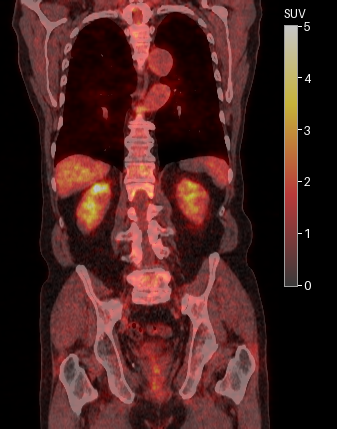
PET/CT with FDG, coronal slice; fused image.
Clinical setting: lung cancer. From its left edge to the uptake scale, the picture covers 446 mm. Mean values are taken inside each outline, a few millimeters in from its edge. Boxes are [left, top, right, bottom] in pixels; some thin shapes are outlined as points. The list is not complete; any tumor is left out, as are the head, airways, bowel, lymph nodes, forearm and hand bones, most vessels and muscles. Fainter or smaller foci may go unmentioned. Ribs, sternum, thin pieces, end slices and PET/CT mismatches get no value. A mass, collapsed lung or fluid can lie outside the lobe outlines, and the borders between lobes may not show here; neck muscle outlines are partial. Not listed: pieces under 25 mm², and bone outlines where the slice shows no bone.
The plane lies in the back part of the trunk.
| Structure | Location | Uptake |
|---|---|---|
| urinary bladder | [140, 343, 158, 355] | peak SUV 1.8 in this picture |
| left kidney | [176, 180, 208, 224] | SUVmean about 2.5 |
| right kidney | [76, 184, 110, 233] | SUVmean about 2.8 |
| liver | [56, 155, 109, 198] | SUVmean about 2.1 |
| left lower lobe | [155, 67, 227, 169] | SUVmean about 0.4 |
| right lower lobe | [54, 71, 135, 169] | SUVmean about 0.5 |
| left upper lobe | [155, 13, 213, 80] | SUVmean about 0.3 |
| right upper lobe | [67, 19, 133, 87] | SUVmean about 0.4 |
| spleen | [178, 157, 226, 188] | SUVmean about 1.2 |
| aorta | [143, 84, 169, 111] and [148, 49, 172, 76] | SUVmean about 1.5 |
| left deep back muscles | [147, 0, 153, 1] | - |
| right deep back muscles | [111, 0, 125, 5] | - |
| left gluteus medius | [215, 262, 252, 342] | SUVmean about 0.8 |
| right gluteus medius | [51, 274, 83, 361] | SUVmean about 0.9 |
| left gluteus minimus | [208, 296, 228, 342] | SUVmean about 0.8 |
| right gluteus minimus | [82, 305, 95, 349] | SUVmean about 1.0 |
| left iliacus | [190, 272, 205, 293] | SUVmean about 0.9 |
| left psoas | [158, 193, 166, 203] | - |
| right psoas | [114, 189, 125, 231] | SUVmean about 0.9 |
| right iliacus | [93, 277, 106, 295] | - |
| left ilium, acetabulum and ischium | outline 215,251 219,255 219,259 205,306 207,307 207,317 216,346 200,371 193,394 188,398 182,398 178,390 187,374 190,343 192,342 192,332 194,331 192,320 185,312 186,303 189,296 197,298 206,289 209,278 209,255 | SUVmean about 0.9 |
| right ilium, acetabulum and ischium | outline 77,264 83,266 95,297 100,302 111,302 111,308 116,315 116,319 111,326 111,338 116,347 123,377 133,393 133,398 128,404 120,400 111,391 106,369 96,361 94,351 96,311 79,275 75,271 | SUVmean about 0.8 |
| sacrum | [131, 290, 169, 304] and [112, 300, 120, 316] and [182, 298, 184, 306] | SUVmean about 1.3 |
| left femur | [215, 345, 254, 404] | SUVmean about 0.5 |
| right femur | [59, 354, 96, 415] | SUVmean about 0.5 |
| left scapula | outline 201,0 206,0 207,4 223,4 226,9 232,88 230,100 225,98 229,74 225,24 210,8 203,6 | SUVmean about 0.8 |
| right scapula | outline 21,0 41,0 41,1 39,2 39,8 42,14 43,15 45,15 46,18 48,19 49,21 58,21 59,19 64,19 64,21 62,21 61,23 59,23 58,25 56,25 55,27 53,27 52,28 49,35 47,37 47,40 46,41 46,46 45,47 45,53 46,54 46,57 47,58 47,81 48,82 48,89 50,92 50,95 53,97 55,101 55,106 53,106 51,102 51,99 49,96 49,94 48,93 48,90 46,87 46,60 45,59 45,39 46,38 46,28 44,27 37,13 35,12 35,11 33,10 33,9 31,8 30,6 26,6 24,5 23,2 21,1 | SUVmean about 0.6 |
| vertebrae (parts of 15 levels) | [138, 0, 142, 1] and [123, 4, 133, 12] and [137, 4, 149, 10] and outline 153,9 155,10 149,15 146,21 146,27 144,25 142,27 129,27 128,22 117,14 117,11 126,15 130,13 131,23 141,24 143,11 152,11 and [129, 28, 149, 42] and [134, 43, 148, 55] and [134, 56, 144, 65] and [131, 118, 144, 123] and [126, 126, 150, 141] and [125, 142, 151, 160] and [124, 163, 154, 183] and [126, 184, 152, 199] and [147, 204, 160, 218] and [128, 208, 135, 218] and [147, 219, 172, 243] and [117, 223, 140, 244] and [152, 240, 168, 258] and [122, 244, 141, 261] and [127, 268, 170, 289] | SUVmean about 1.7 |
| right ribs | [83, 11, 115, 21] and [71, 28, 77, 36] and [125, 28, 128, 35] and [64, 45, 70, 53] and [62, 60, 67, 70] and [60, 75, 66, 85] and [59, 94, 63, 106] and [58, 116, 62, 128] and [51, 142, 55, 156] and [51, 178, 55, 190] and [59, 217, 62, 226] | - |
| left ribs | [158, 6, 192, 14] and [198, 19, 205, 27] and [150, 26, 153, 33] and [208, 34, 213, 44] and [211, 52, 216, 63] and [214, 71, 219, 80] and [217, 88, 222, 100] and [219, 112, 223, 123] and [225, 135, 229, 149] and [228, 170, 231, 181] and [220, 206, 223, 214] | - |
Increased uptake in or close to the right kidney lies at [87, 204, 92, 207] and [93, 185, 105, 192]; highest among them: peak over SUV 5, where the scale ends.